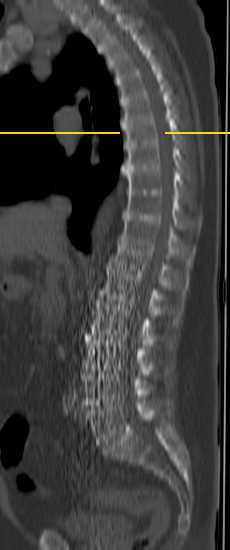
Sagittal CT along the spine; the yellow line, broken over the vertebra, marks the level of the next picture.
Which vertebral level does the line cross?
The slice is at T7.
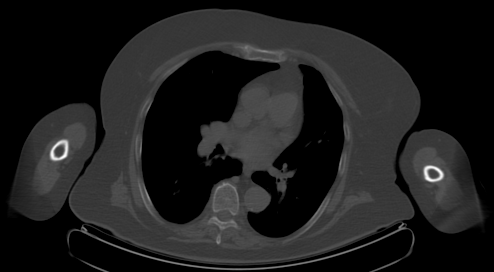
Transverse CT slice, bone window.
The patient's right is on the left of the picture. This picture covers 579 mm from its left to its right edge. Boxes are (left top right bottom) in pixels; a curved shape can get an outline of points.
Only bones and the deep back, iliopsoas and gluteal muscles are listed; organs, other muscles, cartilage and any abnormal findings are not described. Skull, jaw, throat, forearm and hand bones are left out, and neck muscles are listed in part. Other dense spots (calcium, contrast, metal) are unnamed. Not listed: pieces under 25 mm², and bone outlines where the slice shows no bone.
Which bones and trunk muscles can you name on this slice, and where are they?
Part of T6 at (216 235 220 243). T7 vertebra: (212 183 238 214) and (205 217 238 229). The left 4th rib is at (330 87 341 105). Left 5th rib: (344 125 349 140). Left 6th rib: (338 155 345 175). The left 7th rib is at outline 326,197 328,197 328,201 317,219 304,232 284,242 296,236 303,229. Right 4th rib at (163 63 182 77). Right 5th rib at (140 101 150 116). The right 6th rib is at (135 136 141 161). The right 7th rib is at (139 182 155 217). Sternum at (247 47 281 61). Left humerus at (422 164 443 181). The right humerus is at (50 138 69 160). Left deep back muscles at (223 229 251 246). Right deep back muscles: (191 225 216 238).